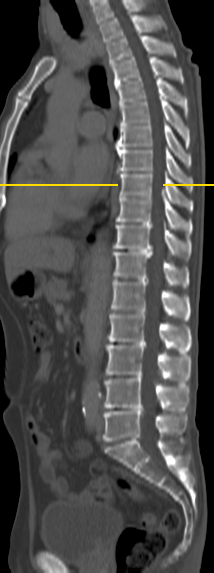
The yellow line on this side view shows where the following axial slice lies.
The line crosses the T9 vertebral body.
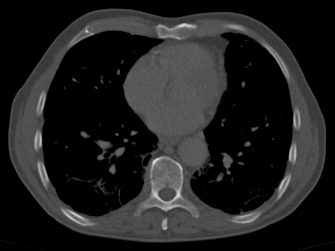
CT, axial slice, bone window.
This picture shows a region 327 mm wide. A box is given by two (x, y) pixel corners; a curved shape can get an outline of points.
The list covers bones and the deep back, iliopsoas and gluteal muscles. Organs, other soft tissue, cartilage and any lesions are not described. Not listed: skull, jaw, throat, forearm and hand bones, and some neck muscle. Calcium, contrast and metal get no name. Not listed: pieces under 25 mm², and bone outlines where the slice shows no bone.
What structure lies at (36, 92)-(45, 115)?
Right 6th rib.
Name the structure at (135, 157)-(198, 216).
T9 vertebra.
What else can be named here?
Left 8th rib: (275, 174)-(289, 201)
Right 7th rib: (35, 131)-(41, 150)
Left 5th rib: (264, 45)-(289, 81)
Right 9th rib: (62, 209)-(97, 225)
Part of T8: (163, 217)-(166, 228)
Left 6th rib: (293, 109)-(300, 130)
Left 7th rib: (289, 145)-(295, 164)
Left 9th rib: (230, 213)-(259, 222)
Left deep back muscles: (170, 211)-(215, 230)
Sternum: (156, 24)-(184, 38)
Right 5th rib: (67, 26)-(92, 47)
Right deep back muscles: (123, 211)-(160, 230)
Right 8th rib: (38, 162)-(48, 188)